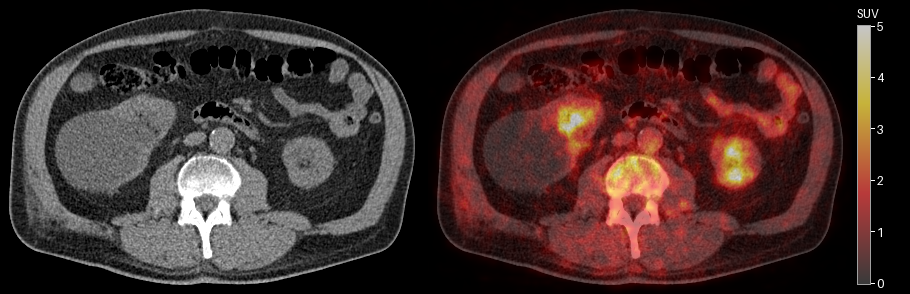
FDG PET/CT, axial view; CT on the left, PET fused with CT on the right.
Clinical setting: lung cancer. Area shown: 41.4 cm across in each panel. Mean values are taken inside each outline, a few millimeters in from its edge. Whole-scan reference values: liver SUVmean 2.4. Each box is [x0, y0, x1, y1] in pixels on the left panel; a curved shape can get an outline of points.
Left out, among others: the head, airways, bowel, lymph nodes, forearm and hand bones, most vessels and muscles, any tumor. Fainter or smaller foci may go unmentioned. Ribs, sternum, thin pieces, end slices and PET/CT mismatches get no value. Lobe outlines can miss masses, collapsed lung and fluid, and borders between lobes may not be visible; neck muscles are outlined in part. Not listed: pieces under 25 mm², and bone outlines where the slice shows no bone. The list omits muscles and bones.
Abdominal level.
Structures:
- Left kidney: [282, 137, 334, 188]; SUVmean 2.9, above the liver
- Right kidney: [90, 94, 175, 190]; SUVmean 1.6, below the liver
- Aorta: [208, 126, 234, 151]; SUVmean 2.0, below the liver
- Inferior vena cava: [184, 131, 204, 145]; SUVmean 1.6, below the liver
On PET there is increased uptake at [298, 147, 311, 158] and [301, 168, 313, 180], in or next to the left kidney (highest among them: peak above SUV 5, the top of the scale). Increased uptake in or close to the right kidney lies at [132, 113, 155, 132]; peak above SUV 5, the top of the scale.
There is a focus of increased uptake in the spine (peak SUV 4.6 in this picture), at [185, 168, 192, 176].